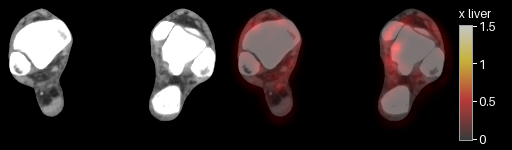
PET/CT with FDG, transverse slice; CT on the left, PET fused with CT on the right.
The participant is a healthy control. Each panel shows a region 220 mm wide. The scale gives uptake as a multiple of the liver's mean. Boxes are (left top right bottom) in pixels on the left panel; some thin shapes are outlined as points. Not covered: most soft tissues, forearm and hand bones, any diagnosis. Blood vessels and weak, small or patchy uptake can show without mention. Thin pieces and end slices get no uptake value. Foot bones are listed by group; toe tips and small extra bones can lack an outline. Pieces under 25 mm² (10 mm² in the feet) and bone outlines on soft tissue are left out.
The slice passes through the ankles or feet.
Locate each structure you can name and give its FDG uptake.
[{"structure": "left fibula", "location": "(190 48 214 75)", "uptake": "about 0.1 x liver"}, {"structure": "right fibula", "location": "(10 51 30 74)", "uptake": "about 0.1 x liver"}, {"structure": "left tibia", "location": "(154 21 174 42) and (188 28 201 35)", "uptake": "about 0.4 x liver"}, {"structure": "right tibia", "location": "(14 20 69 68)", "uptake": "about 0.1 x liver"}, {"structure": "left tarsal bones", "location": "(161 24 206 74) and (152 85 179 114)", "uptake": "about 0.1 x liver"}]